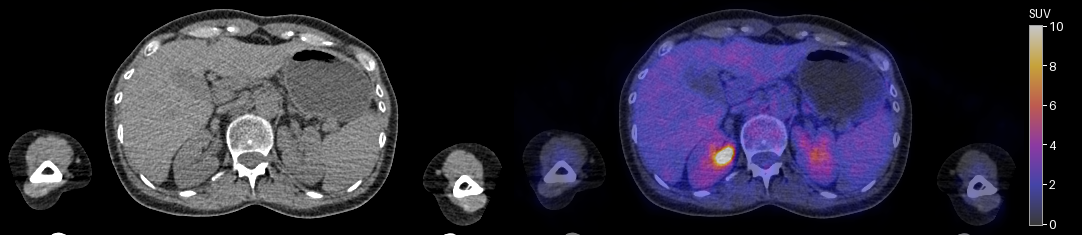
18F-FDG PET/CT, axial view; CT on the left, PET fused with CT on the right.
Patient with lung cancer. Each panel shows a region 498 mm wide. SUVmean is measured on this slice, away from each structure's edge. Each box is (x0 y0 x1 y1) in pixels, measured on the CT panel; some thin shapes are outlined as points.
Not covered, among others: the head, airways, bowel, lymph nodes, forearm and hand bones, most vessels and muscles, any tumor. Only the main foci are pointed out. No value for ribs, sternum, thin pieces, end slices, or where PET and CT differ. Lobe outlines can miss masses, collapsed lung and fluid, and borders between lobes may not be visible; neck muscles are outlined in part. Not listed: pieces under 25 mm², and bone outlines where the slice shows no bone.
Abdomen.
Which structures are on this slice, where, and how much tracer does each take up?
Gallbladder (172 69 200 89): SUVmean 1.5, below the liver. Left kidney (278 127 317 180): SUVmean 3.7, above the liver. Right kidney (174 132 217 186): SUVmean 4.1, above the liver. The liver is at (121 38 305 181), SUVmean 2.4. Spleen (314 112 377 191): SUVmean 2.4, similar to the liver. The stomach is at (283 47 370 123), SUVmean 0.8, well below the liver. The aorta is at (254 93 280 117), SUVmean 2.1, similar to the liver. Inferior vena cava: (218 102 236 112). Portal and splenic vein: (220 90 225 95). The left deep back muscles are at (258 175 307 206), SUVmean 1.1. The right deep back muscles are at (197 178 248 205), SUVmean 1.4. The left humerus is at (453 175 481 197), SUVmean 0.9. Right humerus, (30 160 61 183), SUVmean 1.0. The vertebra is at (227 115 273 158) and outline 265,162 264,170 255,177 253,187 249,178 246,175 240,175 235,168 236,164 239,164 249,170 253,170, SUVmean 2.6. Right ribs: (144 42 156 55) and (124 69 133 78) and (115 92 122 101) and (118 124 122 141) and (141 175 154 188) and (180 192 194 195). The left ribs are at (366 62 373 69) and (377 85 382 97) and (380 101 385 111) and (380 133 385 146) and (349 181 360 191) and (308 192 322 197).
Increased uptake in or close to the left kidney lies at (288 137 315 168); peak SUV 5.9 in this picture. On PET there is increased uptake at (188 143 221 173), in or next to the right kidney (peak above SUV 10, the top of the scale).